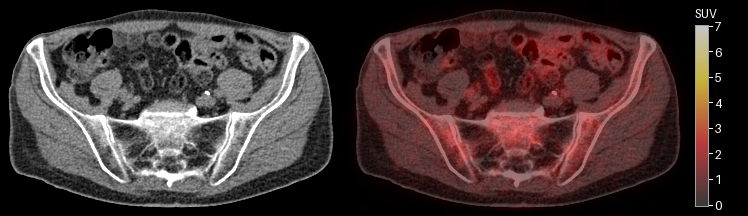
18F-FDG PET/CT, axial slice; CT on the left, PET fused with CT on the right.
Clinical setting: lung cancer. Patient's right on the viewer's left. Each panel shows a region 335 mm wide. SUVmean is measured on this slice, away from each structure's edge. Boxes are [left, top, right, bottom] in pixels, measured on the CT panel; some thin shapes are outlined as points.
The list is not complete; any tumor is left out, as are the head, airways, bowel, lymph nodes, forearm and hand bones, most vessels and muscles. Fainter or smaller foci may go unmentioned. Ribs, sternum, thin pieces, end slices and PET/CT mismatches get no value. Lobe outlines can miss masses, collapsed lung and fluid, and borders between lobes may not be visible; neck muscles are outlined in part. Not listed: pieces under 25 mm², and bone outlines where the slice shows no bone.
The slice passes through the pelvis.
The left iliac artery is at [214, 89, 221, 95]. The right iliac artery is at [120, 87, 127, 94]. Left iliac vein: [197, 95, 216, 106]. Right iliac vein at [120, 92, 132, 103]. Left deep back muscles: [179, 180, 203, 192]. Right deep back muscles [133, 175, 163, 191]: SUVmean about 0.7. Left gluteus maximus, outline 296,132 304,132 304,143 293,159 241,185 225,186 254,153 275,146, SUVmean about 0.7. Right gluteus maximus, outline 39,135 81,153 121,188 102,185 50,162 37,149 36,136, SUVmean about 0.8. Left gluteus medius, outline 307,67 315,69 320,81 315,108 306,119 283,134 247,151 257,129 299,95, SUVmean about 0.8. Right gluteus medius outline 20,81 26,81 45,106 84,136 86,149 42,131 25,117 17,99: SUVmean about 0.8. Left gluteus minimus: [281, 75, 301, 106]. The right gluteus minimus is at outline 30,63 35,66 39,85 49,96 53,106 40,99 34,89 31,82. The left iliopsoas is at [217, 58, 287, 109], SUVmean about 1.0. Right iliopsoas [51, 70, 121, 112]: SUVmean about 0.8. The left ilium is at outline 296,35 304,38 309,46 296,64 289,94 256,124 235,169 226,179 213,185 211,177 220,149 230,132 231,113 255,112 274,99 284,85, SUVmean about 1.5. Right ilium, outline 36,38 42,38 42,54 50,79 62,99 79,112 106,118 110,140 123,167 119,172 123,182 114,179 100,166 79,124 43,89 36,61 27,49, SUVmean about 1.4. Sacrum, [107, 109, 230, 186], SUVmean about 1.3.